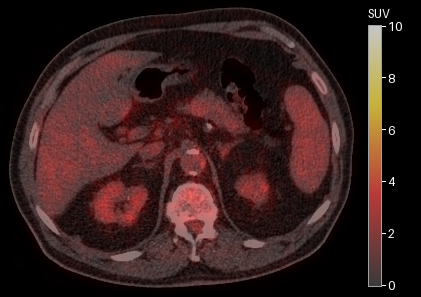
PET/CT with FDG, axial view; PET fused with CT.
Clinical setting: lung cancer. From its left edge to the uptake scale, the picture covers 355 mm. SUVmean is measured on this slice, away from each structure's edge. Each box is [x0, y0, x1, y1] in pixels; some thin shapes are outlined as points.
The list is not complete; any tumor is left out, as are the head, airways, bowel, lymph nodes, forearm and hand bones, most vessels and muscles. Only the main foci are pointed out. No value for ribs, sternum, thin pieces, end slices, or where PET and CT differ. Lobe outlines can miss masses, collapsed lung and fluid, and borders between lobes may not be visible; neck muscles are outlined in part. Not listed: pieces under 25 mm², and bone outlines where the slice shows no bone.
Abdominal level.
| Structure | Location | Uptake |
|---|---|---|
| left adrenal gland | [215, 140, 239, 158] | - |
| right adrenal gland | [138, 162, 154, 169] | - |
| left kidney | [234, 173, 268, 203] | SUVmean 2.2 |
| right kidney | [92, 180, 147, 223] | SUVmean 2.6 |
| liver | [35, 50, 157, 215] | SUVmean 1.5 |
| pancreas | [177, 91, 245, 133] | SUVmean 1.7 |
| spleen | [285, 85, 328, 192] | SUVmean 2.0 |
| stomach | [131, 62, 194, 102] | SUVmean 0.4 |
| aorta | [180, 150, 205, 173] | SUVmean 1.9 |
| inferior vena cava | [138, 142, 164, 159] | SUVmean 1.8 |
| portal and splenic vein | [129, 127, 148, 139] | - |
| left deep back muscles | [203, 234, 271, 267] | SUVmean 0.7 |
| right deep back muscles | [125, 239, 188, 275] | SUVmean 0.8 |
| vertebrae (parts of two levels) | [168, 182, 216, 233] and [178, 231, 193, 241] and [198, 233, 211, 239] | SUVmean 2.5 |
| right ribs | [29, 122, 37, 146] and [35, 205, 57, 233] and [111, 251, 139, 259] | - |
| left ribs | [312, 73, 325, 92] and [332, 122, 339, 150] and [309, 200, 328, 223] and [246, 240, 264, 247] | - |